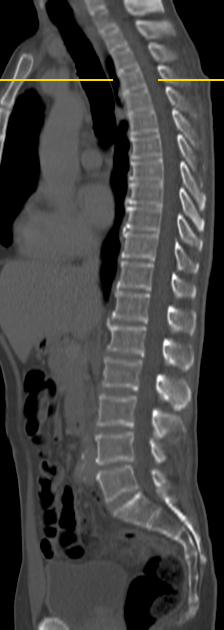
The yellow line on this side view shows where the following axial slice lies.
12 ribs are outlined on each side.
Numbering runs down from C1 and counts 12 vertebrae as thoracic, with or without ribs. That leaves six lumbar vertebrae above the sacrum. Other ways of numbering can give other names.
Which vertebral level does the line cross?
The line runs through the body of T4.
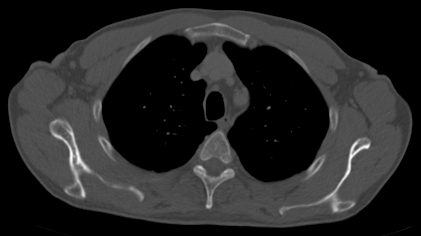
CT, axial slice, bone window.
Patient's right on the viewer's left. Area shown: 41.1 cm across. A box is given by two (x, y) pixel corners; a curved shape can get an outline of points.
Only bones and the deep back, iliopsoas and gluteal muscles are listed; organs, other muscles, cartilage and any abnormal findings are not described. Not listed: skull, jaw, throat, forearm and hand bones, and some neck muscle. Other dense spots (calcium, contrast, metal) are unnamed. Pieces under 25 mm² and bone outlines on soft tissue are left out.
T4 vertebra at (200, 130)-(230, 163) and outline (194, 167) (204, 170) (209, 176) (218, 176) (233, 170) (231, 177) (214, 187) (210, 208) (206, 208) (208, 193) (205, 183) (195, 174). Left 2nd rib: (288, 50)-(308, 72). The left 3rd rib is at (329, 109)-(336, 131). The left 4th rib is at (305, 155)-(324, 179). Right 2nd rib: (123, 38)-(150, 66). Right 3rd rib at (94, 101)-(101, 120). Right 4th rib at (98, 136)-(114, 160). Sternum: (191, 22)-(247, 43). The left scapula is at outline (360, 137) (366, 137) (370, 145) (353, 158) (350, 172) (338, 192) (342, 199) (352, 200) (352, 206) (332, 211) (327, 203) (321, 203) (280, 212) (283, 206) (313, 203) (328, 194) (343, 176) (350, 147). The right scapula is at outline (58, 118) (70, 124) (82, 158) (109, 185) (95, 174) (83, 174) (81, 181) (85, 197) (76, 197) (65, 191) (72, 181) (68, 167) (69, 151) (50, 132) (51, 122) and (111, 184)-(142, 199). The left deep back muscles are at (215, 183)-(248, 205). The right deep back muscles are at (172, 178)-(204, 203).